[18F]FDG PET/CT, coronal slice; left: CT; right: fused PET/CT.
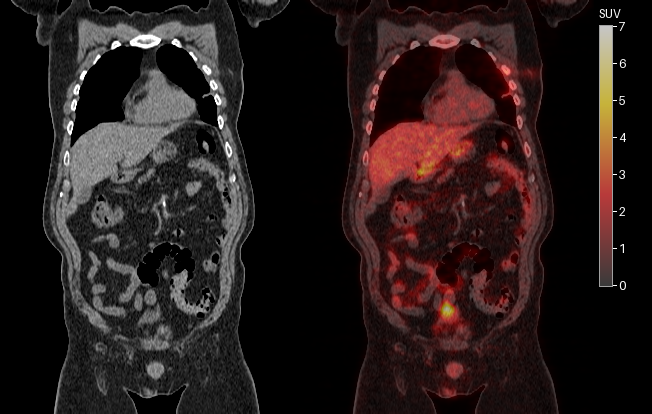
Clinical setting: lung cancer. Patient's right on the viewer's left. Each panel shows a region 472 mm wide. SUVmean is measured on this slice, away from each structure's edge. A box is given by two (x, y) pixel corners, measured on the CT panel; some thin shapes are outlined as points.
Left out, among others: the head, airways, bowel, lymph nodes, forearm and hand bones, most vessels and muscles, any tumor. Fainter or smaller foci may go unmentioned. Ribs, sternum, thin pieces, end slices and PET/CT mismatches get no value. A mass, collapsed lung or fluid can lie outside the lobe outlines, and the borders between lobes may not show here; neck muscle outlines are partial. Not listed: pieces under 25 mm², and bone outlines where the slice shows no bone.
The plane lies in the front part of the trunk.
Anatomy and uptake:
- Gallbladder: (77, 187)-(90, 203); SUVmean about 0.9, well below the liver
- Liver: (65, 124)-(173, 214); SUVmean about 2.4
- Right lower lobe: (71, 139)-(75, 143)
- Right middle lobe: (71, 90)-(126, 138); SUVmean about 0.3, well below the liver
- Left upper lobe: (157, 45)-(217, 125); SUVmean about 0.5, well below the liver
- Right upper lobe: (80, 47)-(140, 93); SUVmean about 0.3, well below the liver
- Pancreas: (138, 169)-(154, 183)
- Stomach: (152, 140)-(175, 162) and (111, 167)-(140, 183); SUVmean about 2.3; in or next to it: peak SUV 4.8 in this picture
- Myocardium: (158, 88)-(195, 121); SUVmean about 1.3, below the liver
- Right atrium: (123, 97)-(129, 117)
- Left ventricle: (167, 94)-(190, 117); SUVmean about 1.6, below the liver
- Right ventricle: (133, 73)-(170, 125); SUVmean about 1.5, below the liver
- Sternum: (130, 34)-(159, 48)
- Right ribs: (112, 41)-(115, 48) and (94, 56)-(100, 65) and (80, 71)-(86, 80) and (74, 84)-(79, 95) and (71, 99)-(76, 110) and (68, 122)-(72, 134) and (64, 152)-(68, 164)
- Left ribs: (172, 39)-(180, 48) and (188, 52)-(195, 61) and (203, 66)-(209, 74) and (210, 81)-(216, 89) and (214, 96)-(220, 104) and (218, 116)-(222, 128) and (226, 142)-(231, 156)
There is also increased uptake at (142, 303)-(154, 316) (peak SUV 6.7 in this picture).